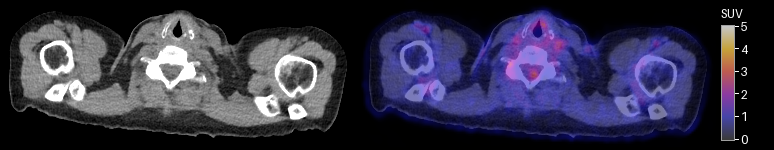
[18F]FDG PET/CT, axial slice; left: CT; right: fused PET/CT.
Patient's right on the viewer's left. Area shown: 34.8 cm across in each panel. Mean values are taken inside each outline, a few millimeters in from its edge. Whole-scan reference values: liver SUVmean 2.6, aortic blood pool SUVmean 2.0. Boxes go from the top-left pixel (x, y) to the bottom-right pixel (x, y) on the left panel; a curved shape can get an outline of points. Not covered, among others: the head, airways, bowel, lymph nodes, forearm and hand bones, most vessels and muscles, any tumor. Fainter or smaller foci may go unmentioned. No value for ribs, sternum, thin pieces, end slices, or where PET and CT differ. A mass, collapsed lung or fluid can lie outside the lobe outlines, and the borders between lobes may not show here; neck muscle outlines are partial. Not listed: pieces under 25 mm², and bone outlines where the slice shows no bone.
Lower neck and top of the chest.
Anatomy and uptake:
Left paraspinal muscles: (174, 84) to (199, 108); mean SUV 1.0
Right paraspinal muscles: (140, 80) to (162, 104); mean SUV 1.1
Left clavicle: (255, 95) to (278, 115); mean SUV 0.7
Right clavicle: (70, 81) to (84, 99)
Left humerus: (275, 55) to (316, 97); mean SUV 0.8
Right humerus: (40, 40) to (72, 76); mean SUV 0.8
Left scapula: (289, 102) to (305, 118)
Right scapula: (47, 76) to (72, 100)
Vertebrae (parts of two levels): (164, 46) to (184, 53) and (142, 52) to (199, 88)